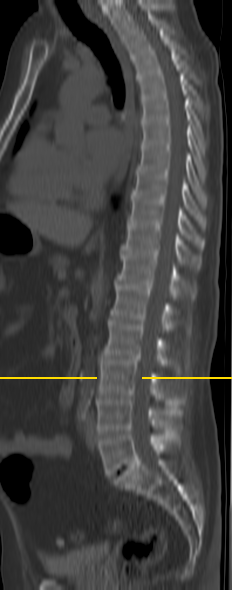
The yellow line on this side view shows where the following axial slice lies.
The line runs through the body of L3.
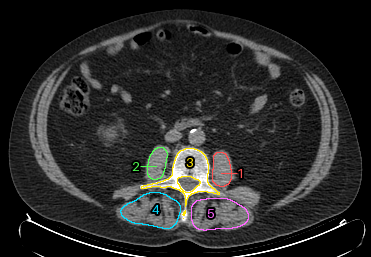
Transverse CT slice, soft-tissue window.
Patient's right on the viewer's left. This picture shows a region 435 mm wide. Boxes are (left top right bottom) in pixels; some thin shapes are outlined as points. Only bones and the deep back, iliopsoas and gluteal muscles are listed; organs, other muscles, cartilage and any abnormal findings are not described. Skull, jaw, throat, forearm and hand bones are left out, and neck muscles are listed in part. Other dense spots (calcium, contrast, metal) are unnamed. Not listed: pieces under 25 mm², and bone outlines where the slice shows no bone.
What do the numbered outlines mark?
1: left psoas
2: right psoas
3: L3 vertebra
4: right deep back muscles
5: left deep back muscles